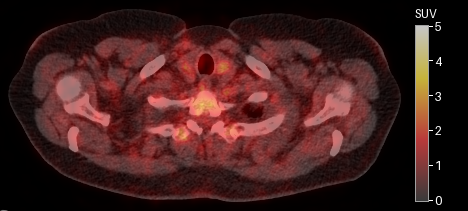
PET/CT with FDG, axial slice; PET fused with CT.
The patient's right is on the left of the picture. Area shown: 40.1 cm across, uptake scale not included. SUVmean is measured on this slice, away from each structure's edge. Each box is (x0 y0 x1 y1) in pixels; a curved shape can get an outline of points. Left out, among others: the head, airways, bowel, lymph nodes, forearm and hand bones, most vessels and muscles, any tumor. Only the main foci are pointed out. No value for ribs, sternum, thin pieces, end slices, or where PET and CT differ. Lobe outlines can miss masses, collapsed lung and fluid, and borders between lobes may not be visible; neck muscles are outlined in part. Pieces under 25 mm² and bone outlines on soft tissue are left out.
Lower neck and top of the chest.
Outlined structures:
- Left lobe of the thyroid: (215 58 225 74)
- Right lobe of the thyroid: (185 57 195 82)
- Left paraspinal muscles: (209 136 237 161); mean SUV 1.0
- Right paraspinal muscles: (172 134 199 160); mean SUV 0.9
- Left clavicle: (246 56 270 79)
- Right clavicle: (140 55 164 79)
- Left humerus: (332 82 354 101)
- Right humerus: (55 75 84 102); mean SUV 0.7
- Left scapula: (305 93 350 125) and (329 128 342 155); mean SUV 1.1
- Right scapula: (63 92 109 125) and (67 126 79 151); mean SUV 1.3
- Vertebrae (parts of three levels): (198 91 213 96) and (189 97 220 115) and (187 121 197 127) and (212 122 236 141) and (190 125 202 133) and (172 127 188 140); mean SUV 2.4
- Right ribs: (149 97 188 107) and (149 125 174 135)
- Left ribs: (249 93 266 101) and (220 102 230 108) and (232 114 282 135)